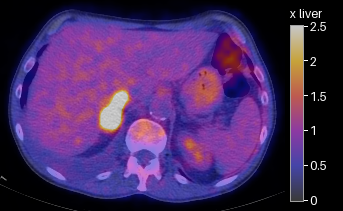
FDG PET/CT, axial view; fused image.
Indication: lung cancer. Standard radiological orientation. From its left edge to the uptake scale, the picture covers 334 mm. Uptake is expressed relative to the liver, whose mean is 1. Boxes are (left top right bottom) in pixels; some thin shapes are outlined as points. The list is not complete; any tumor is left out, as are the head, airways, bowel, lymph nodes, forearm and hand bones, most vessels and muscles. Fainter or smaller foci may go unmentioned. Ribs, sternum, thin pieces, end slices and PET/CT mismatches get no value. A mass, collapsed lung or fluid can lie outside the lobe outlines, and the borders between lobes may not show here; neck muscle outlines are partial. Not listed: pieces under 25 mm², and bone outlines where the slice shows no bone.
Abdominal level.
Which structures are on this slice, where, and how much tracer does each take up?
Outlined structures:
- Left kidney: (177 132 208 169); mean uptake 1.3 times the liver's
- Liver: (28 23 215 154); mean uptake on this slice 1.0 times the whole liver's mean outside the focus
- Left lower lobe: (248 60 251 67)
- Right lower lobe: (21 64 36 104)
- Spleen: (196 97 259 173); mean uptake 0.9 times the liver's
- Stomach: (179 67 223 114); mean uptake 1.3 times the liver's
- Aorta: (149 97 171 118); mean uptake 0.8 times the liver's
- Inferior vena cava: (115 93 135 107)
- Left deep back muscles: (148 174 199 196); mean uptake 0.6 times the liver's
- Right deep back muscles: (93 172 136 191); mean uptake 0.5 times the liver's
- Vertebrae (parts of two levels): (126 119 165 178) and (124 156 135 176) and (132 164 154 190); mean uptake 1.4 times the liver's
- Right ribs: (16 85 21 97) and (16 124 22 139) and (46 167 63 179) and (96 172 111 178)
- Left ribs: (254 69 263 81) and (261 92 267 104) and (260 127 266 142) and (216 175 236 186) and (175 175 188 183)
There is a focus of increased uptake at the edge of the liver (peak above 2.5 times the liver's mean, the top of the scale), at (100 91 127 129).